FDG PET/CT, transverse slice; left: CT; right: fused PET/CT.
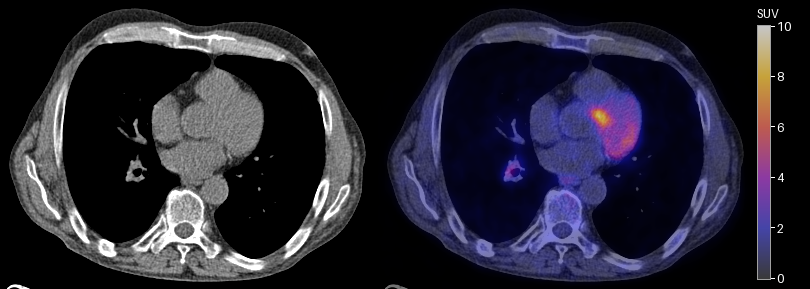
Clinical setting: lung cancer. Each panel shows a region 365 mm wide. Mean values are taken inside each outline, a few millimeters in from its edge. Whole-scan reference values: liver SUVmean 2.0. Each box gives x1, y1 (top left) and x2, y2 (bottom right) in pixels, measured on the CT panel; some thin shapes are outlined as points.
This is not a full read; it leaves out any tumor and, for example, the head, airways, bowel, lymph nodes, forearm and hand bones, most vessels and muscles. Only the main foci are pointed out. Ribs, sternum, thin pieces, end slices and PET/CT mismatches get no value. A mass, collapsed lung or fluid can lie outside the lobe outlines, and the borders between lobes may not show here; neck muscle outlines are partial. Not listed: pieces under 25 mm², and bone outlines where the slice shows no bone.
The slice passes through the chest.
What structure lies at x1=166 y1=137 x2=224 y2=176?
Left atrium, mean SUV 1.3, below the liver.
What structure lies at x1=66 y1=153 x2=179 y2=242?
Lower lobe of the right lung, mean SUV 0.6, well below the liver.
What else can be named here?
Left ventricle: x1=209 y1=111 x2=251 y2=138
Right ventricle: x1=195 y1=70 x2=240 y2=109; mean SUV 1.3, below the liver
Aorta: x1=181 y1=105 x2=205 y2=136 and x1=200 y1=176 x2=228 y2=205; mean SUV 1.3, below the liver
Left paraspinal muscles: x1=188 y1=250 x2=227 y2=272; mean SUV 0.9
Sternum: x1=173 y1=29 x2=214 y2=50
Middle lobe of the right lung: x1=63 y1=42 x2=205 y2=164; mean SUV 0.5, well below the liver
Right ribs: x1=54 y1=93 x2=63 y2=164 and x1=71 y1=211 x2=88 y2=242 and outline 162,217 165,222 164,230 145,250 135,251 132,248 133,245 and x1=100 y1=240 x2=116 y2=256
Right paraspinal muscles: x1=138 y1=247 x2=177 y2=269; mean SUV 1.1
Lower lobe of the left lung: x1=215 y1=142 x2=324 y2=256; mean SUV 0.4, well below the liver
Right scapula: outline 28,159 32,161 47,201 58,213 58,217 46,205 39,185 29,175 27,171
Upper lobe of the right lung: x1=171 y1=49 x2=208 y2=67
Left scapula: x1=325 y1=186 x2=348 y2=218
Upper lobe of the left lung: x1=215 y1=56 x2=324 y2=149; mean SUV 0.4, well below the liver
Right atrium: x1=149 y1=93 x2=179 y2=141; mean SUV 1.3, below the liver
Left ribs: x1=320 y1=91 x2=331 y2=135 and x1=312 y1=180 x2=328 y2=216 and x1=285 y1=230 x2=308 y2=258 and x1=225 y1=253 x2=260 y2=269
Heart muscle: x1=215 y1=91 x2=265 y2=153; mean SUV 4.2, well above the liver
Vertebrae (parts of two levels): x1=152 y1=191 x2=216 y2=258 and x1=177 y1=245 x2=188 y2=256; mean SUV 1.9
A focus of increased uptake lies in the chest, right of the midline, next to the lower lobe of the right lung, at x1=127 y1=164 x2=137 y2=176; SUV up to 3.7 here.